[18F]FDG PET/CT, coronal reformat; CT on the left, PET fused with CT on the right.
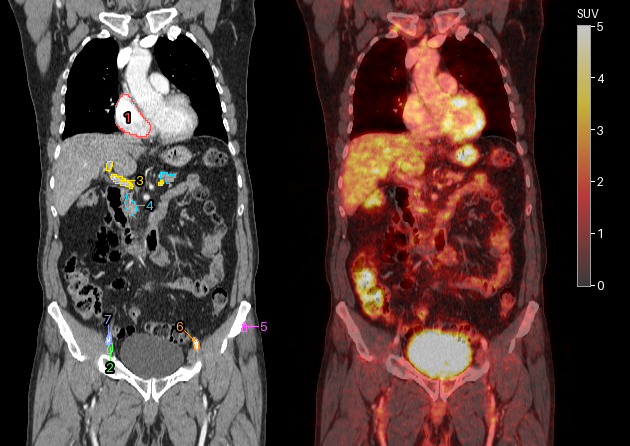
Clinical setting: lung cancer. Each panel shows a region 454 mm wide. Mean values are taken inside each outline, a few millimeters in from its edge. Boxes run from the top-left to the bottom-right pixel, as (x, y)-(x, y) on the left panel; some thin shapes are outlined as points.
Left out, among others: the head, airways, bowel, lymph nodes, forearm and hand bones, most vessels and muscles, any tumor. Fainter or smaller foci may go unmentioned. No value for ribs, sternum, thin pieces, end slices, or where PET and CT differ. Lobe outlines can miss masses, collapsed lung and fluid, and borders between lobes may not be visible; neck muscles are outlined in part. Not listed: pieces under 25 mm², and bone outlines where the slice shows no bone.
The plane lies in the middle of the trunk.
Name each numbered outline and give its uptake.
1: right atrium, SUVmean about 2.3, below the liver
2: right external iliac or femoral vein
3: portal and splenic vein, SUVmean about 1.7, below the liver
4: pancreas, SUVmean about 2.2, below the liver
5: left gluteus minimus
6: left external iliac artery
7: right iliac artery
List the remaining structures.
Urinary bladder: (120, 337)-(182, 378); peak over SUV 5, where the scale ends
Liver: (54, 133)-(145, 215); SUVmean about 2.9
Left lower lobe: (218, 137)-(226, 141)
Right lower lobe: (80, 127)-(112, 132)
Right middle lobe: (63, 88)-(117, 138); SUVmean about 0.6, well below the liver
Left upper lobe: (155, 36)-(225, 136); SUVmean about 0.5, well below the liver
Right upper lobe: (66, 37)-(117, 96); SUVmean about 0.5, well below the liver
Stomach: (163, 146)-(190, 166); SUVmean about 4.0, above the liver
Myocardium: outline (170, 94) (184, 94) (189, 97) (197, 114) (196, 128) (191, 136) (185, 140) (162, 141) (155, 138) (153, 134) (152, 120) (159, 132) (166, 137) (183, 135) (190, 126) (190, 111) (182, 100) (174, 100) (169, 104) (163, 100) (164, 97); SUVmean about 3.0, similar to the liver
Left ventricle: (152, 101)-(190, 136); SUVmean about 3.0, similar to the liver
Aorta: (126, 51)-(159, 115); SUVmean about 2.2, below the liver
Left external iliac or femoral vein: (188, 347)-(196, 364); SUVmean about 1.6, below the liver
Inferior vena cava: (124, 133)-(140, 143)
Pulmonary artery: (149, 73)-(168, 93); SUVmean about 1.9, below the liver
Right gluteus minimus: (51, 322)-(58, 342)
Left iliopsoas: (199, 313)-(235, 398); SUVmean about 0.8
Right iliopsoas: (66, 317)-(104, 366) and (70, 375)-(90, 398); SUVmean about 0.7
Left pubic bone: outline (197, 362) (199, 362) (200, 366) (189, 378) (178, 379) (160, 394) (157, 400) (153, 398) (153, 379) (168, 377) (175, 373) (179, 367) (192, 369); SUVmean about 1.6
Left ilium: (229, 302)-(249, 336) and (221, 339)-(225, 351); SUVmean about 1.1
Right acetabulum and pubic bone: outline (102, 354) (114, 358) (116, 362) (122, 364) (136, 377) (149, 380) (148, 398) (146, 400) (137, 388) (126, 379) (113, 378) (102, 372) (99, 368) (99, 358); SUVmean about 1.1
Right ilium: outline (52, 302) (55, 302) (67, 324) (82, 356) (81, 361) (72, 355) (68, 349) (68, 343) (48, 312) (48, 307); SUVmean about 1.0
Left clavicle: (146, 7)-(175, 35); SUVmean about 1.4
Right clavicle: (99, 13)-(129, 35); SUVmean about 1.4
Right ribs: (98, 30)-(109, 38) and (82, 37)-(89, 46) and (69, 54)-(76, 61) and (63, 69)-(68, 78) and (61, 86)-(65, 95) and (61, 105)-(64, 113) and (59, 122)-(64, 134) and (54, 146)-(59, 158) and (50, 178)-(53, 186) and (52, 206)-(55, 215)
Left ribs: (168, 24)-(178, 40) and (186, 34)-(194, 42) and (202, 49)-(207, 57) and (211, 66)-(217, 76) and (216, 84)-(221, 93) and (221, 103)-(225, 111) and (223, 118)-(228, 130) and (229, 144)-(234, 155) and (238, 176)-(240, 186) and (238, 204)-(242, 215)
There is also increased uptake at (69, 270)-(84, 288) and (74, 290)-(92, 303) (brightest of these: peak over SUV 5, where the scale ends), outside the named organs.